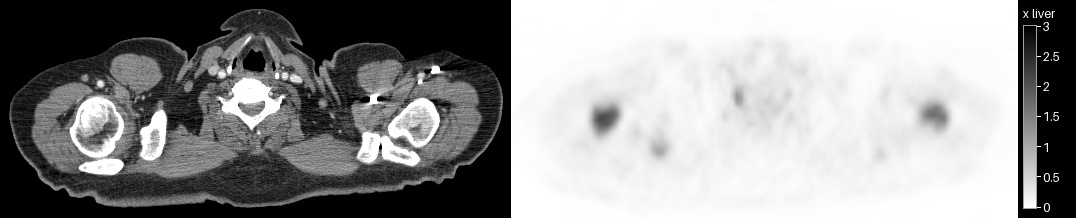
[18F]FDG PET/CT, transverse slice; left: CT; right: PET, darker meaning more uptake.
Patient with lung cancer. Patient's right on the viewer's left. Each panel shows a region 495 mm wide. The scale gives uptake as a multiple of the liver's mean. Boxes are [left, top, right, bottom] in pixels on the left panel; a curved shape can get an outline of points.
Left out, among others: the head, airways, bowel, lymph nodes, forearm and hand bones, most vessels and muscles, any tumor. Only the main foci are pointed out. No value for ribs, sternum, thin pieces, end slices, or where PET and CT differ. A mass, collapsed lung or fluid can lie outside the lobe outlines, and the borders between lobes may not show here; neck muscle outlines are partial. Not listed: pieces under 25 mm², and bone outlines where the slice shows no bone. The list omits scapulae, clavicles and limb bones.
Level of the middle cervical spine.
[{"structure": "left deep back muscles (part)", "location": "[261, 123, 280, 143]", "uptake": "mean uptake 0.2 times the liver's"}, {"structure": "right deep back muscles (part)", "location": "[218, 127, 240, 143]"}, {"structure": "cervical vertebrae (parts of two levels)", "location": "[239, 80, 258, 86] and outline 238,83 244,90 257,90 263,84 271,87 268,97 272,100 285,97 280,100 278,109 250,129 238,115 223,111 224,104 218,99 220,96 231,100 232,89"}]
A focus of increased uptake lies in the right arm or shoulder, at [83, 108, 106, 130]; peak uptake 2.1 times the liver's mean. Focal uptake in the left arm or shoulder, at [414, 106, 433, 121]: peak uptake 1.7 times the liver's mean.